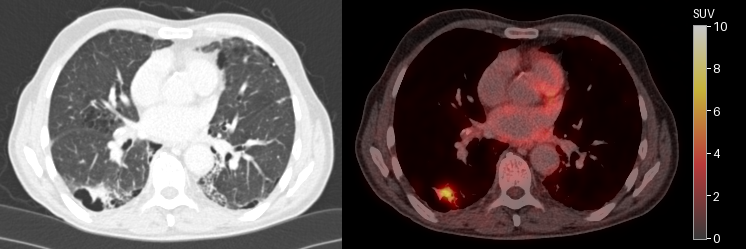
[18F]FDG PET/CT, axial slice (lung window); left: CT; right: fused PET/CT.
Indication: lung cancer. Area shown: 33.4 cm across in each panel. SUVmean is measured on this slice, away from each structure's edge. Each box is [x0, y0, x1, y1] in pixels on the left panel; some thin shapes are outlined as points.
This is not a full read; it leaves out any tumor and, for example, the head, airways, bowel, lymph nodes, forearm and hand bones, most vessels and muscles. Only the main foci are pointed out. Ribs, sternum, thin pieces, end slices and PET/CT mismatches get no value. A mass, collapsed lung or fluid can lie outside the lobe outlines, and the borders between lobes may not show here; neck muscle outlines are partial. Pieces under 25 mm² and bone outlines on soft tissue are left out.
Chest.
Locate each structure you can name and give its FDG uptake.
Outlined structures:
Left lower lobe: [199, 98, 295, 210] and [208, 130, 216, 136]; SUVmean 0.6
Right lower lobe: [51, 130, 156, 211]; SUVmean 0.8
Right middle lobe: [48, 30, 169, 142]; SUVmean 0.5
Left upper lobe: [200, 37, 290, 136]; SUVmean 0.5
Right upper lobe: [156, 40, 172, 45]
Left atrium: [143, 104, 204, 140]; SUVmean 1.8
Right atrium: [130, 60, 162, 106]; SUVmean 1.3
Aorta: [185, 144, 213, 174] and [162, 77, 192, 103]; SUVmean 1.4
Junction of the right ventricular outflow tract and the main pulmonary artery: [159, 54, 216, 94]; SUVmean 2.1
Left deep back muscles: [176, 209, 218, 226]; SUVmean 0.7
Right deep back muscles: [127, 209, 164, 228]; SUVmean 0.9
Left scapula: [288, 163, 312, 194]
Right scapula: [24, 147, 42, 175]
Sternum: [159, 27, 191, 37]
Vertebrae (parts of two levels): [140, 154, 198, 211] and [168, 214, 173, 225]; SUVmean 1.9
Right ribs: [46, 70, 58, 96] and [42, 127, 47, 148] and [46, 158, 55, 179] and [63, 197, 90, 222]
Left ribs: [248, 35, 261, 45] and [293, 97, 299, 119] and [293, 141, 299, 159] and [279, 169, 290, 191] and [240, 204, 267, 220]
A focus of increased uptake lies in the right lung field, in or next to the right lower lobe, at [90, 184, 111, 207]; peak SUV 6.9 in this picture.